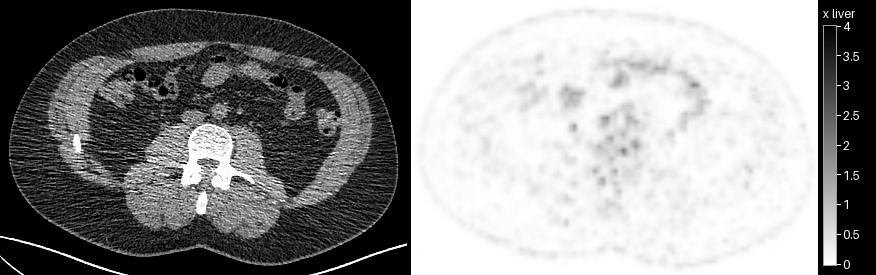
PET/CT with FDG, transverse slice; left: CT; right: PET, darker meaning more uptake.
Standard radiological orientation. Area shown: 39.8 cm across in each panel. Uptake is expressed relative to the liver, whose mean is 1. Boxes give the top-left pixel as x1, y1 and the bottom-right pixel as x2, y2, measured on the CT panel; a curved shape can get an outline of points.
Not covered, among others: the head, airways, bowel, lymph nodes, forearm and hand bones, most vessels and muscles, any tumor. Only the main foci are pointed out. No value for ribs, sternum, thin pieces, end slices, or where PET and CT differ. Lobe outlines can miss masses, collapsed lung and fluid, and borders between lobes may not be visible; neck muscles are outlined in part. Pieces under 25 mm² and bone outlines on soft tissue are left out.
Abdominal level.
The aorta is at x1=210 y1=102 x2=227 y2=118, mean uptake 0.7 times the liver's. Inferior vena cava at x1=182 y1=110 x2=203 y2=123. The left deep back muscles are at x1=211 y1=182 x2=274 y2=235, mean uptake 0.1 times the liver's. Right deep back muscles, x1=130 y1=179 x2=194 y2=225, mean uptake 0.2 times the liver's. The left psoas is at x1=234 y1=126 x2=262 y2=171, mean uptake 0.1 times the liver's. The right psoas is at x1=147 y1=125 x2=186 y2=167, mean uptake 0.2 times the liver's. Vertebrae (parts of two levels) x1=181 y1=123 x2=253 y2=188 and x1=189 y1=172 x2=200 y2=182 and x1=212 y1=176 x2=220 y2=185 and x1=197 y1=192 x2=206 y2=213: mean uptake 0.7 times the liver's. The right rib is at x1=74 y1=134 x2=79 y2=150.